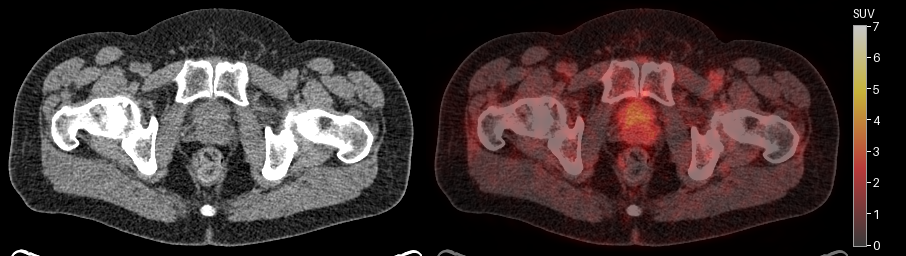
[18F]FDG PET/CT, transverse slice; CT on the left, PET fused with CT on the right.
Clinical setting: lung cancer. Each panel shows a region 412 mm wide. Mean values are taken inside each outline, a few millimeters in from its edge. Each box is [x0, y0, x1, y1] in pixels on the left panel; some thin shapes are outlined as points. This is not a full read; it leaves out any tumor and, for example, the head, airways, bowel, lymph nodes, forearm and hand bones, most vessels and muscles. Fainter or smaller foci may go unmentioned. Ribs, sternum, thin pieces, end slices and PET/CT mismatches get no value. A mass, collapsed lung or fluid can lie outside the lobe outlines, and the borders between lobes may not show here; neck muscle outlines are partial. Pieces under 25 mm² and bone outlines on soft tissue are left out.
The slice passes through the pelvis.
[{"structure": "urinary bladder", "location": "[194, 102, 227, 117]", "uptake": "peak SUV 3.6 in this picture"}, {"structure": "right femoral artery", "location": "[130, 63, 139, 71]"}, {"structure": "right femoral vein", "location": "[140, 63, 150, 74]"}, {"structure": "left gluteus maximus", "location": "[229, 164, 373, 220]", "uptake": "SUVmean 0.7"}, {"structure": "right gluteus maximus", "location": "[44, 150, 182, 220]", "uptake": "SUVmean 0.6"}, {"structure": "left iliopsoas", "location": "[304, 80, 333, 106]", "uptake": "SUVmean 1.0"}, {"structure": "right iliopsoas", "location": "[95, 67, 126, 91]", "uptake": "SUVmean 0.9"}, {"structure": "left acetabulum and ischium", "location": "[263, 127, 297, 180]", "uptake": "SUVmean 1.1"}, {"structure": "left pubic bone", "location": "[214, 63, 248, 105]", "uptake": "SUVmean 1.1"}, {"structure": "right acetabulum and ischium", "location": "[121, 116, 157, 174]", "uptake": "SUVmean 1.0"}, {"structure": "right pubic bone", "location": "[177, 60, 211, 103]", "uptake": "SUVmean 1.4"}, {"structure": "coccyx or lowest sacrum", "location": "[201, 204, 214, 216]"}, {"structure": "left femur", "location": "[282, 109, 372, 162]", "uptake": "SUVmean 0.6"}, {"structure": "right femur", "location": "[51, 95, 140, 150]", "uptake": "SUVmean 0.7"}]